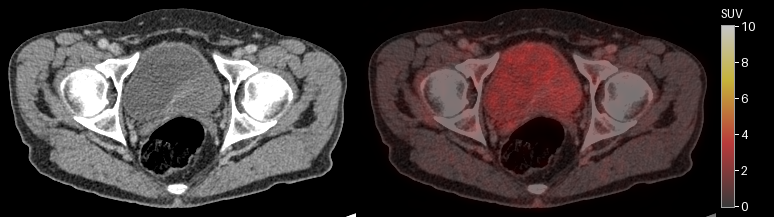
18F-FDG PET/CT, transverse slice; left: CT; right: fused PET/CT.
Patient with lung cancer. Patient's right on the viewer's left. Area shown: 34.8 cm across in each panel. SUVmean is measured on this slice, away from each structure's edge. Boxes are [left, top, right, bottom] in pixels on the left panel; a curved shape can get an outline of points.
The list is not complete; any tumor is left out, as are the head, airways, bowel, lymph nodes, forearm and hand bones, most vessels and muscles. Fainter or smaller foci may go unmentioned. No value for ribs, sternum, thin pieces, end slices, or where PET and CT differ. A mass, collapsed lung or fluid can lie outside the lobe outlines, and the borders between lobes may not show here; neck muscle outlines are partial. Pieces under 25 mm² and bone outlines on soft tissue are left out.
The slice passes through the pelvis.
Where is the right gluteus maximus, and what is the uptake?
Outline 34,122 85,138 147,177 155,185 155,193 137,193 63,167 54,159 48,143 34,130; mean SUV 0.6.
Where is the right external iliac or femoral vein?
At [108, 43, 119, 54].
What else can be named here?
Right external iliac or femoral artery: [97, 38, 107, 48]
Left gluteus medius: [294, 80, 335, 134]; mean SUV 0.6
Left gluteus minimus: outline 307,71 315,77 312,99 292,124 282,125 302,93; mean SUV 0.6
Right iliac bone, acetabulum and superior pubic ramus: outline 137,52 138,61 122,80 119,94 118,124 124,138 124,142 120,142 115,137 91,130 76,117 80,112 96,111 105,95 110,96 111,80 105,76 105,81 97,73 96,66 108,58 124,60; mean SUV 0.9
Left iliac bone, acetabulum and superior pubic ramus: outline 213,54 233,62 246,60 255,66 256,70 238,83 236,94 254,114 275,122 261,133 242,137 224,148 233,106 230,82 220,73; mean SUV 0.9
Right gluteus minimus: outline 43,65 49,65 47,81 70,121 63,119 46,104 39,84 39,71; mean SUV 0.6
Coccyx or lowest sacrum: [168, 185, 186, 193]
Left iliopsoas muscle: [256, 46, 287, 65]; mean SUV 0.7
Left external iliac or femoral vein: [233, 48, 244, 57]
Right iliopsoas muscle: [68, 41, 101, 61]; mean SUV 0.7
Left gluteus maximus: [197, 132, 326, 193]; mean SUV 0.6
Left femur: [242, 71, 291, 120]; mean SUV 0.4
Right gluteus medius: [16, 62, 47, 121]; mean SUV 0.6
Right femur: [61, 68, 107, 116]; mean SUV 0.4
Bladder: [123, 42, 215, 120]; SUV up to 3.2 here
Left external iliac or femoral artery: [245, 45, 256, 53]